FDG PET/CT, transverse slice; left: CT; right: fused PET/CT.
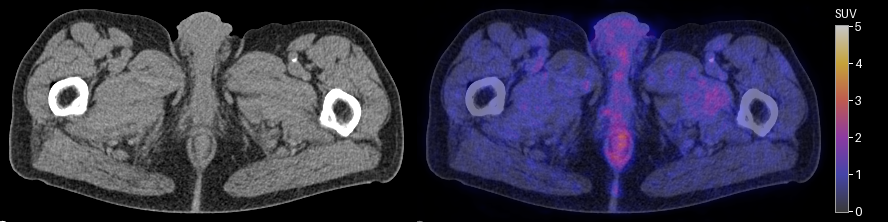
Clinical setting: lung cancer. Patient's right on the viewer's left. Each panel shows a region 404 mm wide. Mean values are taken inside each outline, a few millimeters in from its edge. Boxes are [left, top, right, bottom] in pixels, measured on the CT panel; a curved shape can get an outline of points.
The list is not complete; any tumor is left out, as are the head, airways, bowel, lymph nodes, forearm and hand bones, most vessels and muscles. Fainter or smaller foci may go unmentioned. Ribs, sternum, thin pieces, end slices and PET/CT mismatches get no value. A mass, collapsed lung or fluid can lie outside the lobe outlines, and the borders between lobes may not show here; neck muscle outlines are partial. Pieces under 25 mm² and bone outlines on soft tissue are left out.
Upper thighs.
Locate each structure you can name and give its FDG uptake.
The left gluteus maximus is at [229, 144, 374, 195], mean SUV 0.6. Right gluteus maximus [37, 132, 170, 192]: mean SUV 0.6. Left femur, [321, 88, 360, 135], mean SUV 0.5. The right femur is at [48, 77, 88, 115], mean SUV 0.5.